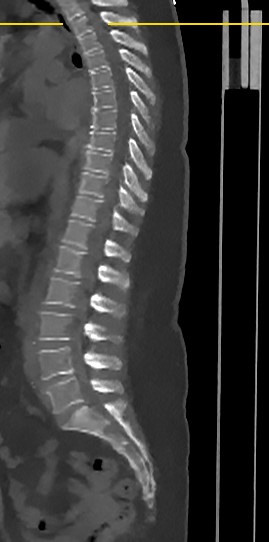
Sagittal CT along the spine; the yellow line, broken over the vertebra, marks the level of the next picture.
The line runs through the body of T2.
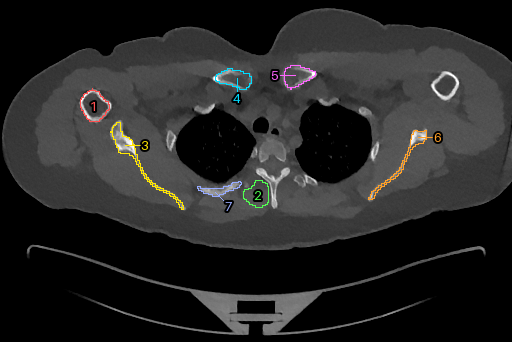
Axial CT, bone window.
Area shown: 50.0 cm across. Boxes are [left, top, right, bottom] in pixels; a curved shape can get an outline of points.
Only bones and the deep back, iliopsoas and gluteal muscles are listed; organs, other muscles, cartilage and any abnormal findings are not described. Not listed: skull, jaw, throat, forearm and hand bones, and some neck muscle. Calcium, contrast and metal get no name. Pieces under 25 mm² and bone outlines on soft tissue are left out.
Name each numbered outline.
1: right humerus
2: right deep back muscles
3: right scapula
4: right clavicle
5: left clavicle
6: left scapula
7: right 3rd rib
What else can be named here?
T2 vertebra: [259, 140, 286, 161] and [256, 171, 277, 207]
Part of T3: [293, 176, 304, 187] and [244, 179, 252, 189] and [281, 168, 289, 173]
Left 1st rib: [318, 97, 337, 104]
Left 2nd rib: [358, 106, 371, 116]
Left 3rd rib: [300, 175, 316, 185] and [372, 140, 379, 159]
Right 1st rib: [195, 103, 214, 111]
Right 2nd rib: [166, 129, 174, 148]
Left humerus: [431, 70, 460, 100]
Left deep back muscles: [278, 180, 305, 207]